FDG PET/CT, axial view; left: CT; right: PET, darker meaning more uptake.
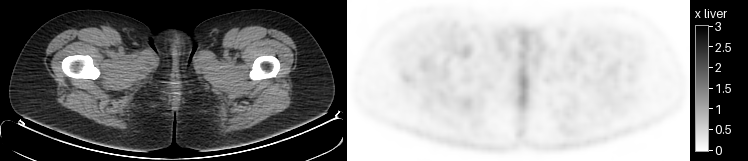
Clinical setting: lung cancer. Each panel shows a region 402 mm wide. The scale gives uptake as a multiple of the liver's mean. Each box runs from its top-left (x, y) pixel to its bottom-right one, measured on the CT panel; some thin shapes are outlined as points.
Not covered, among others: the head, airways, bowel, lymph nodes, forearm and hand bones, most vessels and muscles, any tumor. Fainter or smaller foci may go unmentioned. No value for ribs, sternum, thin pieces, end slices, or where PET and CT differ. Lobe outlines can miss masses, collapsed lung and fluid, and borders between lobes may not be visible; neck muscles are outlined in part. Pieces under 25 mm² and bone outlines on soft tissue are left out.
Upper thighs.
Left gluteus maximus, (229, 84) to (289, 129), mean uptake 0.3 times the liver's. Right gluteus maximus, (59, 89) to (123, 126), mean uptake 0.3 times the liver's. Left femur (250, 56) to (279, 80): mean uptake 0.4 times the liver's. Right femur, (62, 55) to (99, 79), mean uptake 0.4 times the liver's.